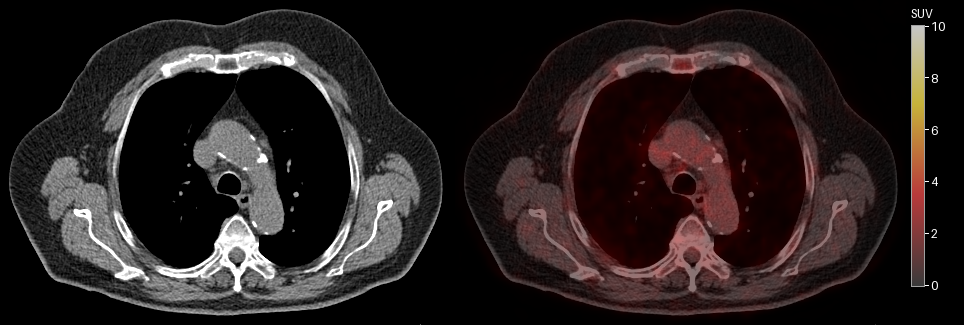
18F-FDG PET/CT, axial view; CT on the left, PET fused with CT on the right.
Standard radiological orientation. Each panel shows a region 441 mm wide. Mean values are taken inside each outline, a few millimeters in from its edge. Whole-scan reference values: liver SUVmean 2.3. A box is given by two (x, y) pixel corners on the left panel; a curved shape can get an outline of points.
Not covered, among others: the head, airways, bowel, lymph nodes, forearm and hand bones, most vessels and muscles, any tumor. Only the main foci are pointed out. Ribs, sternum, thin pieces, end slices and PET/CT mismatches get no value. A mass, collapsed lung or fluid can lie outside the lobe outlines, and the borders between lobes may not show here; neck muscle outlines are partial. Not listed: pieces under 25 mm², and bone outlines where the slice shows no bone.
Chest.
The left lower lobe is at (260, 218)-(336, 266), SUVmean 0.6, well below the liver. Left upper lobe (237, 67)-(349, 227) and (265, 230)-(282, 238): SUVmean 0.5, well below the liver. Right upper lobe (120, 74)-(236, 266): SUVmean 0.6, well below the liver. The aorta is at (211, 121)-(284, 234), SUVmean 1.6, below the liver. Left deep back muscles, (243, 271)-(278, 290), SUVmean 0.7. Right deep back muscles (200, 270)-(232, 289): SUVmean 0.7. The left scapula is at outline (386, 200) (392, 203) (379, 215) (372, 239) (345, 260) (341, 273) (328, 274) (330, 270) (337, 268) (348, 254) (369, 239) (373, 231) (377, 205). Right scapula: outline (75, 209) (89, 210) (93, 235) (124, 263) (141, 269) (148, 279) (145, 280) (142, 275) (128, 278) (115, 276) (122, 268) (120, 263) (91, 237) (88, 221) (76, 215). Sternum: (210, 54)-(246, 73). The vertebrae (parts of two levels) are at (219, 216)-(255, 249) and (202, 248)-(235, 277) and outline (245, 250) (250, 250) (250, 255) (259, 264) (272, 271) (273, 277) (263, 277) (252, 266) (242, 266) (242, 262) (246, 257) and (233, 268)-(244, 290), SUVmean 1.5. Right ribs: outline (160, 71) (164, 72) (164, 78) (146, 87) (135, 106) (115, 172) (116, 155) (129, 113) (142, 87) and (115, 212)-(135, 244) and outline (217, 244) (220, 247) (219, 255) (194, 275) (174, 276) (158, 270) (159, 268) (185, 270) (196, 267) (214, 254). The left ribs are at (290, 61)-(328, 103) and (350, 147)-(357, 195) and outline (347, 223) (349, 223) (345, 237) (334, 254) (317, 268) (304, 270) (304, 267) (320, 262) (322, 255) (330, 248) and (253, 244)-(267, 263).